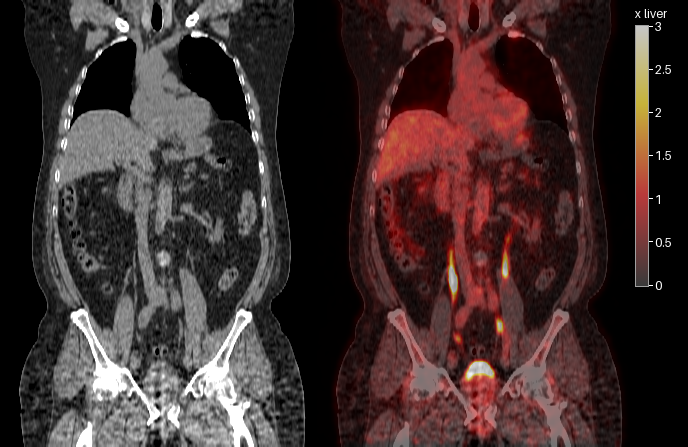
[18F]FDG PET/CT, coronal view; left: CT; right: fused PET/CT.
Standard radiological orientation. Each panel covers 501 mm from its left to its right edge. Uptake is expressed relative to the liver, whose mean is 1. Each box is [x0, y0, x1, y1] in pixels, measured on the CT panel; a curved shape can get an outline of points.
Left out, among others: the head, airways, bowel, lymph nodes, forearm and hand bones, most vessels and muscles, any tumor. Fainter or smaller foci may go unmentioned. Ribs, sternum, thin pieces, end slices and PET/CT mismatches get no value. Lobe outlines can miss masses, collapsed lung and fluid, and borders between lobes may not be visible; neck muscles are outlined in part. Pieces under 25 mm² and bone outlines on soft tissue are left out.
The plane lies in the middle of the trunk.
[{"structure": "left adrenal gland", "location": "[179, 181, 193, 190]"}, {"structure": "urinary bladder", "location": "[144, 363, 179, 393]", "uptake": "peak above 3 times the liver's mean, the top of the scale"}, {"structure": "left kidney", "location": "[208, 216, 223, 243]"}, {"structure": "liver", "location": "[58, 109, 156, 190]", "uptake": "mean uptake on this slice 1.0 times the whole liver's mean"}, {"structure": "left lower lobe", "location": "[217, 91, 249, 130]", "uptake": "mean uptake 0.1 times the liver's"}, {"structure": "right lower lobe", "location": "[74, 106, 93, 118]"}, {"structure": "right middle lobe", "location": "[75, 88, 131, 115]", "uptake": "mean uptake 0.3 times the liver's"}, {"structure": "left upper lobe", "location": "[179, 38, 240, 108]", "uptake": "mean uptake 0.2 times the liver's"}, {"structure": "right upper lobe", "location": "[83, 41, 135, 90]", "uptake": "mean uptake 0.2 times the liver's"}, {"structure": "pancreas", "location": "[135, 178, 143, 196] and [185, 163, 195, 171]"}, {"structure": "stomach", "location": "[171, 134, 211, 162]", "uptake": "mean uptake 0.6 times the liver's"}, {"structure": "left thyroid lobe", "location": "[163, 0, 171, 27]", "uptake": "mean uptake 0.4 times the liver's"}, {"structure": "right thyroid lobe", "location": "[141, 0, 151, 27]"}, {"structure": "myocardium", "location": "outline 180,97 203,97 210,106 210,118 206,130 198,133 197,137 190,137 189,140 180,140 179,137 174,137 168,124 168,116 177,131 187,134 188,131 195,131 202,124 205,115 204,106 197,102 196,99 185,99 184,102 180,102"}, {"structure": "right atrium", "location": "[130, 91, 166, 133]", "uptake": "mean uptake 0.7 times the liver's"}, {"structure": "left ventricle", "location": "[166, 100, 204, 133]", "uptake": "mean uptake 0.9 times the liver's"}, {"structure": "aorta", "location": "[141, 53, 171, 105] and [155, 181, 171, 233]", "uptake": "mean uptake 0.8 times the liver's"}, {"structure": "left iliac artery", "location": "[171, 288, 179, 308] and [185, 334, 190, 352]"}, {"structure": "right iliac artery", "location": "outline 161,294 164,294 161,302 155,306 154,312 151,313 144,327 140,327 139,316 141,309 144,306 149,306 150,303 154,303", "uptake": "mean uptake 0.8 times the liver's"}, {"structure": "right external iliac artery", "location": "[130, 353, 135, 358]"}, {"structure": "left external iliac vein", "location": "[183, 353, 191, 368]"}, {"structure": "left common iliac vein", "location": "[159, 288, 163, 296] and [162, 297, 164, 305]"}, {"structure": "right external iliac vein", "location": "[130, 359, 139, 368]"}, {"structure": "right common iliac vein", "location": "[147, 291, 155, 302]"}, {"structure": "inferior vena cava", "location": "[135, 188, 157, 290] and [145, 131, 157, 143]", "uptake": "mean uptake 0.8 times the liver's"}, {"structure": "portal and splenic vein", "location": "outline 125,159 129,159 131,166 136,166 137,169 140,169 140,171 146,175 148,180 143,180 142,177 137,177 137,175 132,174 131,171 127,171 122,165 118,165 118,163 124,163 and [184, 172, 189, 177]"}, {"structure": "pulmonary artery", "location": "[162, 75, 176, 90]", "uptake": "mean uptake 0.8 times the liver's"}, {"structure": "left gluteus medius", "location": "[246, 325, 268, 383]", "uptake": "mean uptake 0.3 times the liver's"}, {"structure": "right gluteus medius", "location": "[54, 334, 77, 383]", "uptake": "mean uptake 0.3 times the liver's"}, {"structure": "left gluteus minimus", "location": "[232, 334, 247, 387]", "uptake": "mean uptake 0.3 times the liver's"}, {"structure": "right gluteus minimus", "location": "[78, 328, 90, 374]", "uptake": "mean uptake 0.3 times the liver's"}, {"structure": "left iliopsoas", "location": "[182, 272, 234, 368]", "uptake": "mean uptake 0.3 times the liver's"}, {"structure": "right iliopsoas", "location": "[91, 300, 133, 365] and [92, 409, 100, 424]", "uptake": "mean uptake 0.3 times the liver's"}, {"structure": "left ilium and acetabulum", "location": "outline 240,309 244,309 245,313 250,313 251,318 241,328 231,347 227,363 228,371 226,374 213,374 207,383 203,384 203,393 200,393 199,396 185,393 196,372 212,363 221,347 224,346 234,327 235,319", "uptake": "mean uptake 0.4 times the liver's"}, {"structure": "left pubic bone", "location": "[167, 406, 179, 427]"}, {"structure": "right hip bone", "location": "outline 78,309 84,309 94,337 99,346 102,347 109,362 117,366 118,369 127,369 130,377 135,381 136,387 158,409 159,415 153,419 151,424 147,424 150,418 147,403 141,399 138,393 131,393 130,396 127,393 120,393 119,388 109,377 100,377 99,374 94,374 96,368 95,356 89,341 82,328 78,327 76,322 70,318 71,313 77,313", "uptake": "mean uptake 0.4 times the liver's"}, {"structure": "left clavicle", "location": "[186, 13, 198, 27]"}, {"structure": "right clavicle", "location": "[116, 19, 127, 30]"}, {"structure": "left femur", "location": "[205, 375, 253, 446]", "uptake": "mean uptake 0.2 times the liver's"}, {"structure": "right femur", "location": "[93, 375, 117, 399] and [77, 422, 91, 446]", "uptake": "mean uptake 0.2 times the liver's"}, {"structure": "right ribs", "location": "[111, 38, 125, 46] and [96, 50, 101, 58] and [82, 69, 86, 77] and [76, 84, 80, 96] and [68, 106, 72, 118] and [65, 119, 69, 127] and [62, 141, 66, 149] and [56, 169, 58, 180] and [53, 206, 56, 215]"}, {"structure": "left ribs", "location": "[192, 31, 206, 37] and [220, 44, 225, 52] and [234, 59, 238, 65] and [240, 75, 244, 83] and [245, 94, 249, 102] and [248, 109, 253, 121] and [252, 131, 257, 143] and [259, 163, 263, 171] and [262, 197, 265, 208]"}]
On PET there is increased uptake at [149, 363, 176, 377], in or next to the urinary bladder (peak above 3 times the liver's mean, the top of the scale).
Further areas of uptake in the abdomen or pelvis: [132, 259, 140, 293], [185, 256, 190, 277] and [180, 319, 184, 330]; highest among them: peak above 3 times the liver's mean, the top of the scale.